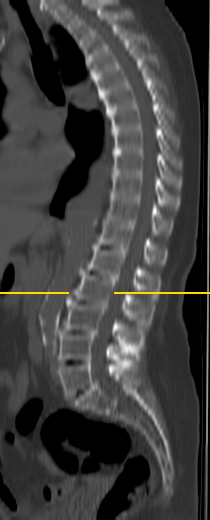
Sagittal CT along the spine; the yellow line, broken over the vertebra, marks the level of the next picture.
The line crosses the L2 vertebral body.
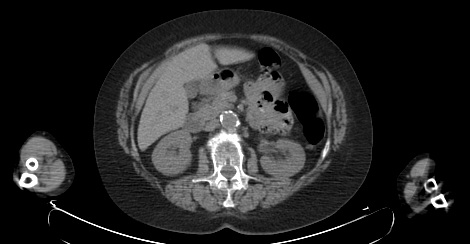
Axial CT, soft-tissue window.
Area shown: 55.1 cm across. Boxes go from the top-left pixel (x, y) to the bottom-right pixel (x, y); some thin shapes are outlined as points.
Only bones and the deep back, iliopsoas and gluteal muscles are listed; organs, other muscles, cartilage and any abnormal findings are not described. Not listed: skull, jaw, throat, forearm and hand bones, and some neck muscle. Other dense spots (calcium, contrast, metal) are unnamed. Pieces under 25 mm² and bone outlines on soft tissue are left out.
The part of L1 is at (224, 191) to (233, 206) and (233, 183) to (240, 189) and (218, 183) to (223, 186). The L2 vertebra is at outline (231, 137) (238, 141) (240, 147) (241, 170) (252, 178) (247, 180) (247, 187) (242, 187) (236, 178) (232, 179) (237, 171) (230, 164) (223, 165) (219, 170) (225, 180) (220, 179) (213, 186) (206, 180) (193, 181) (208, 177) (214, 172) (211, 145). The left deep back muscles are at (236, 183) to (284, 210). Right deep back muscles: (168, 185) to (222, 209). Left psoas at (248, 151) to (256, 172). Right psoas: (198, 149) to (208, 173).